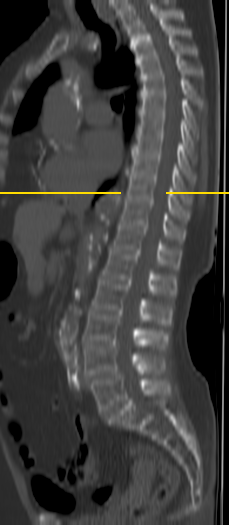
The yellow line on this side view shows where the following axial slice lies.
The slice is at T10.
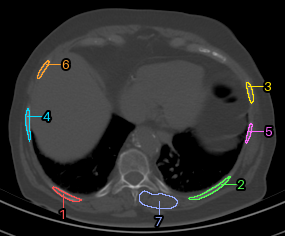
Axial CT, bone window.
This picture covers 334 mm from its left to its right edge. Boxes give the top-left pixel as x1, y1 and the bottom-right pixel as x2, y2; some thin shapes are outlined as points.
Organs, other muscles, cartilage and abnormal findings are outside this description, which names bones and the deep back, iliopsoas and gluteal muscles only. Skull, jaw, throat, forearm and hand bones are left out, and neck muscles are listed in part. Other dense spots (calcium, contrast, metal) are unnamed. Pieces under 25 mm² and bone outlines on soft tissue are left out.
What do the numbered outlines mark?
1: right 9th rib
2: left 9th rib
3: left 7th rib
4: right 8th rib
5: left 8th rib
6: right 7th rib
7: left deep back muscles
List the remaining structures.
Part of T9: x1=132 y1=190 x2=137 y2=200
T10 vertebra: x1=112 y1=150 x2=157 y2=193
Left 10th rib: x1=155 y1=178 x2=171 y2=193
Right 10th rib: x1=94 y1=185 x2=110 y2=197
Right deep back muscles: x1=93 y1=191 x2=131 y2=210